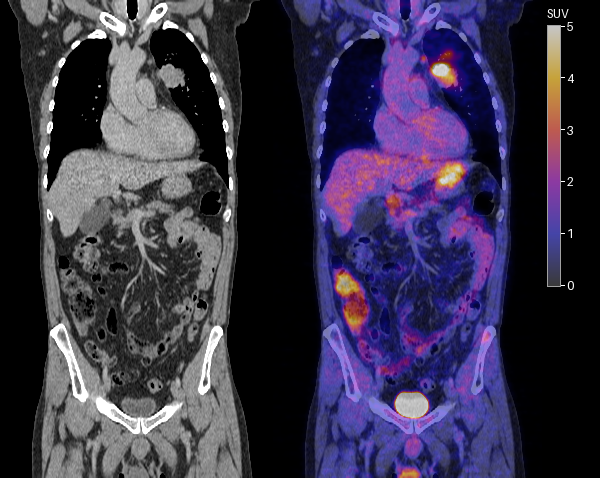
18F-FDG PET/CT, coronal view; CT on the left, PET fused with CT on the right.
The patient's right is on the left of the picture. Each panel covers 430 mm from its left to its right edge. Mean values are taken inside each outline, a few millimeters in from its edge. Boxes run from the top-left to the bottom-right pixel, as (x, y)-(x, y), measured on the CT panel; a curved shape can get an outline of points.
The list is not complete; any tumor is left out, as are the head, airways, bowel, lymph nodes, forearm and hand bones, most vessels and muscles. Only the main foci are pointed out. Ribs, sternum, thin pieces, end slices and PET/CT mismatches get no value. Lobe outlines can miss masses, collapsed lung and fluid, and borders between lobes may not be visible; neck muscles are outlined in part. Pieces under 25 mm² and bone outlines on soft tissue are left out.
The plane lies in the middle of the trunk.
| Structure | Location | Uptake |
|---|---|---|
| bladder | (121, 397)-(155, 417) | peak above the display maximum of SUV 5 |
| gallbladder | (79, 202)-(108, 231) | mean SUV 0.5, well below the liver |
| liver | (49, 150)-(198, 235) and (122, 191)-(137, 198) | mean SUV 2.0 |
| lower lobe of the left lung | (200, 139)-(228, 185) | mean SUV 0.1, well below the liver |
| lower lobe of the right lung | outline (66, 133) (84, 135) (89, 139) (98, 141) (95, 145) (81, 145) (66, 151) (58, 161) (58, 168) (53, 172) (51, 181) (47, 186) (48, 159) (62, 141) (68, 140) | mean SUV 0.6, well below the liver |
| middle lobe of the right lung | (47, 97)-(105, 158) | mean SUV 0.4, well below the liver |
| upper lobe of the left lung | (150, 28)-(224, 147) | mean SUV 0.6, well below the liver |
| upper lobe of the right lung | (54, 39)-(109, 100) | mean SUV 0.4, well below the liver |
| pancreas | (148, 201)-(173, 213) and (118, 212)-(133, 233) | mean SUV 1.4, below the liver |
| stomach with its contents | (161, 171)-(191, 198) | mean SUV 2.9; within 1 cm of its outline or inside it: peak above the display maximum of SUV 5 |
| left lobe of the thyroid | (136, 0)-(146, 20) | mean SUV 1.6, below the liver |
| right lobe of the thyroid | (115, 0)-(126, 18) | mean SUV 1.6, below the liver |
| heart muscle | outline (153, 109) (171, 109) (179, 112) (193, 127) (196, 133) (196, 145) (189, 155) (174, 156) (172, 158) (171, 156) (160, 155) (155, 151) (142, 126) (148, 126) (152, 121) (150, 119) (150, 111) | mean SUV 1.9, similar to the liver |
| right atrium | (99, 105)-(135, 153) | mean SUV 1.6, below the liver |
| left ventricle | (158, 116)-(191, 153) and (143, 114)-(151, 125) | mean SUV 1.6, below the liver |
| right ventricle | (132, 126)-(163, 158) | mean SUV 1.7, similar to the liver |
| aorta | (110, 49)-(145, 123) | mean SUV 1.6, below the liver |
| left external iliac artery | (175, 375)-(179, 385) | - |
| right external iliac artery | (103, 366)-(107, 378) | - |
| left external iliac or femoral vein | (171, 381)-(177, 396) | - |
| right external iliac vein | (104, 375)-(110, 391) | - |
| portal or splenic vein | (130, 208)-(154, 218) and (112, 191)-(119, 200) | - |
| pulmonary artery | (134, 79)-(154, 104) | mean SUV 1.5, below the liver |
| left gluteus medius | (218, 351)-(226, 385) | - |
| right gluteus medius | (45, 354)-(58, 396) | mean SUV 1.2 |
| left gluteus minimus | (210, 351)-(220, 387) | mean SUV 1.2 |
| right gluteus minimus | (57, 351)-(68, 393) | mean SUV 1.2 |
| left iliopsoas muscle | (180, 339)-(210, 430) | mean SUV 1.2 |
| right iliopsoas muscle | outline (72, 343) (76, 345) (86, 358) (86, 361) (97, 371) (102, 382) (102, 391) (99, 395) (90, 393) (75, 359) and (69, 418)-(91, 438) | mean SUV 1.2 |
| left iliac bone | outline (216, 324) (220, 326) (222, 333) (211, 352) (208, 369) (209, 385) (204, 393) (199, 393) (197, 386) (202, 376) (202, 366) (204, 365) (208, 339) (213, 326) | mean SUV 1.4 |
| left pubis | outline (179, 401) (182, 401) (180, 410) (174, 411) (168, 419) (150, 428) (146, 434) (142, 432) (142, 418) (149, 418) (165, 405) (174, 405) | mean SUV 1.4 |
| right iliac bone and acetabulum | outline (59, 322) (63, 324) (66, 330) (72, 355) (84, 387) (88, 392) (89, 396) (85, 400) (80, 400) (73, 395) (73, 384) (68, 362) (56, 339) (50, 335) (50, 330) | mean SUV 1.1 |
| right pelvic bone | outline (96, 396) (100, 396) (108, 403) (112, 403) (126, 416) (137, 418) (138, 432) (134, 434) (119, 421) (110, 419) (107, 415) (101, 413) (91, 398) | mean SUV 1.5 |
| left clavicle | (146, 4)-(166, 23) | mean SUV 1.1 |
| right clavicle | (100, 13)-(124, 35) | mean SUV 1.0 |
| right ribs | (87, 30)-(104, 36) and (72, 41)-(78, 48) and (59, 58)-(64, 66) and (53, 77)-(56, 85) and (49, 99)-(53, 110) and (47, 122)-(52, 132) and (43, 144)-(48, 156) and (43, 174)-(46, 185) and (47, 208)-(51, 218) | - |
| left ribs | (164, 21)-(177, 27) and (186, 34)-(192, 40) and (202, 54)-(206, 63) and (210, 73)-(215, 83) and (218, 97)-(223, 108) and (222, 120)-(227, 130) and (226, 146)-(231, 156) and (229, 178)-(231, 188) and (224, 208)-(229, 220) | - |
There is a focus of increased uptake in the chest, left of the midline, next to the upper lobe of the left lung (peak above the display maximum of SUV 5), at (157, 62)-(181, 83). A focus of increased uptake lies in the left lung field, in or next to the upper lobe of the left lung, at (168, 52)-(178, 57); SUV up to 3.3 here. Focal uptake in the chest, left of the midline, next to the upper lobe of the left lung, at (149, 56)-(151, 59): SUV up to 3.1 here.
There is increased uptake outside the named organs at (64, 276)-(83, 291) and (76, 317)-(82, 321) (brightest of these: peak above the display maximum of SUV 5).